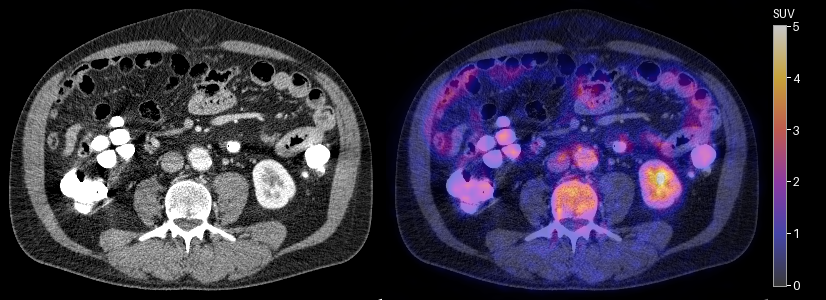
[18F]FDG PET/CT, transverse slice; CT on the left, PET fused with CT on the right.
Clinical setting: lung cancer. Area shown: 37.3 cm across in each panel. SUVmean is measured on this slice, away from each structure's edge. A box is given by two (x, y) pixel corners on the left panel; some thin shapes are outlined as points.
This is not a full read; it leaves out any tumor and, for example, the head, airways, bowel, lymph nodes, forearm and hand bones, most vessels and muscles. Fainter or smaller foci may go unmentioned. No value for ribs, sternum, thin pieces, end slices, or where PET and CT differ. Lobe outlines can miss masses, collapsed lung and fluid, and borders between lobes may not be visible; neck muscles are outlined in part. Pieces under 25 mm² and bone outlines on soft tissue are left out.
Abdomen.
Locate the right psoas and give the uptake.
At (135, 179)-(159, 221); SUVmean about 0.6.
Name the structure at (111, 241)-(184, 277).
Right deep back muscles, SUVmean about 0.7.
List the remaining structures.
Left kidney: (252, 159)-(294, 208); SUVmean about 3.2
Vertebra: (165, 181)-(211, 218) and outline (169, 221) (185, 232) (208, 224) (227, 233) (233, 240) (206, 228) (201, 238) (191, 236) (186, 251) (185, 238) (179, 234) (172, 235) (170, 229) (166, 229) (164, 235) (140, 238); SUVmean about 2.9
Left deep back muscles: (192, 238)-(267, 278); SUVmean about 0.7
Left psoas: (215, 173)-(245, 223); SUVmean about 0.7
Aorta: (188, 147)-(211, 171); SUVmean about 2.3
Inferior vena cava: (162, 152)-(184, 171); SUVmean about 1.9
On PET there is increased uptake at (269, 171)-(280, 187), in or next to the left kidney (peak over SUV 5, where the scale ends).